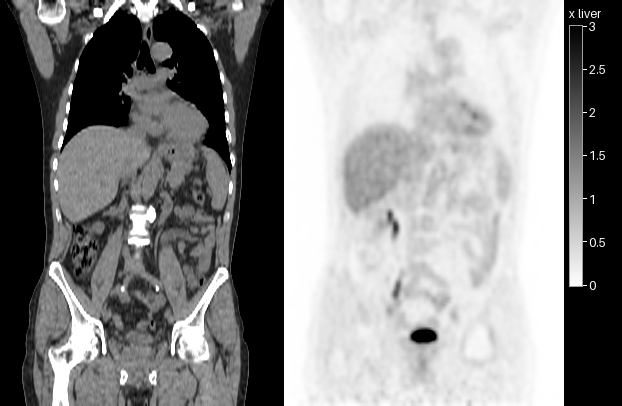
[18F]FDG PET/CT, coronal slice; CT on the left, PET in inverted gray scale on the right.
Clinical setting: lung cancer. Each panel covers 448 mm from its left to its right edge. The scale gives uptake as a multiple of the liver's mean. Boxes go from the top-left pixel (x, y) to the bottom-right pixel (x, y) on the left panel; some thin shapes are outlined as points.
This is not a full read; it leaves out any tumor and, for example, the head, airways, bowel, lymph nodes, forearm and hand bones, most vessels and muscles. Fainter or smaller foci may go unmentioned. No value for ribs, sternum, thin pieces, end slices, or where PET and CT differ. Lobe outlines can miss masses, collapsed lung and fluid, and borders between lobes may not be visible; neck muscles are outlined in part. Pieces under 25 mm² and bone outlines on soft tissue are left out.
The plane lies in the middle of the trunk.
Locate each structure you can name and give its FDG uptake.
Right adrenal gland at (122, 181) to (124, 186). Urinary bladder, (125, 328) to (154, 346), peak above 3 times the liver's mean, the top of the scale. The right kidney is at (92, 222) to (104, 233). The liver is at (57, 125) to (149, 221), here 1.0 times the whole liver's mean. Left lower lobe, (204, 112) to (231, 171), mean uptake 0.2 times the liver's. Right lower lobe, (63, 84) to (124, 146), mean uptake 0.2 times the liver's. Right middle lobe (91, 84) to (129, 121): mean uptake 0.2 times the liver's. Left upper lobe, (153, 9) to (223, 118), mean uptake 0.2 times the liver's. Right upper lobe (75, 12) to (140, 86): mean uptake 0.2 times the liver's. Pancreas (168, 172) to (181, 186): mean uptake 0.5 times the liver's. The spleen is at (204, 147) to (227, 208), mean uptake 0.7 times the liver's. The stomach is at (163, 147) to (196, 165), mean uptake 0.6 times the liver's. Myocardium at outline (174, 103) (189, 103) (190, 106) (194, 106) (204, 116) (208, 127) (201, 140) (196, 140) (195, 143) (182, 143) (181, 140) (172, 140) (171, 136) (167, 136) (164, 133) (163, 125) (173, 134) (176, 134) (177, 137) (186, 137) (186, 140) (190, 141) (191, 137) (196, 137) (202, 130) (202, 122) (197, 115) (194, 115) (193, 111) (183, 108) (182, 105) (174, 105). Left atrium (141, 94) to (172, 121): mean uptake 0.7 times the liver's. The right atrium is at (132, 109) to (157, 133), mean uptake 0.8 times the liver's. The left ventricle is at (164, 106) to (201, 140), mean uptake 0.9 times the liver's. The aorta is at (141, 162) to (161, 202) and (153, 44) to (171, 58), mean uptake 0.7 times the liver's. Left iliac artery: outline (139, 265) (143, 265) (145, 272) (149, 272) (150, 275) (153, 275) (154, 278) (157, 278) (160, 284) (158, 289) (154, 283) (151, 283) (150, 280) (147, 280) (147, 278) (144, 277) (140, 271) and (165, 309) to (170, 314). Right iliac artery at (111, 284) to (124, 293) and (103, 306) to (105, 311). Left common iliac vein at (129, 262) to (143, 277). The left external iliac vein is at (166, 315) to (173, 324). The right external iliac vein is at (103, 312) to (110, 321). Right common iliac vein: (123, 259) to (128, 271). The inferior vena cava is at (127, 125) to (146, 146) and (118, 156) to (136, 180) and (120, 197) to (127, 208), mean uptake 0.8 times the liver's. Pulmonary artery, (131, 69) to (168, 90), mean uptake 0.7 times the liver's. Left gluteus medius (217, 284) to (234, 336): mean uptake 0.3 times the liver's. The right gluteus medius is at (34, 278) to (55, 346), mean uptake 0.3 times the liver's. The left gluteus minimus is at (207, 290) to (222, 339), mean uptake 0.2 times the liver's. Right gluteus minimus, (54, 284) to (68, 339), mean uptake 0.4 times the liver's. The left iliopsoas is at (160, 250) to (210, 321) and (197, 365) to (209, 380), mean uptake 0.2 times the liver's. The right iliopsoas is at outline (117, 231) (120, 234) (118, 258) (109, 293) (100, 306) (97, 318) (90, 318) (90, 315) (87, 314) (81, 303) (74, 296) (73, 290) (68, 286) (66, 275) (76, 287) (83, 290) (87, 297) (90, 297) (95, 265) (102, 255) (108, 240) and (71, 372) to (74, 377), mean uptake 0.3 times the liver's. Left ilium and acetabulum, outline (218, 269) (225, 269) (227, 277) (222, 283) (218, 284) (207, 303) (203, 315) (204, 333) (188, 333) (184, 339) (176, 339) (172, 355) (171, 344) (174, 325) (190, 318) (190, 315) (213, 283), mean uptake 0.3 times the liver's. Left inferior pubic (ischiopubic) ramus: (149, 372) to (155, 383). Right ilium and acetabulum, outline (51, 262) (58, 262) (60, 265) (67, 286) (85, 314) (88, 315) (88, 318) (96, 319) (102, 325) (105, 352) (102, 352) (102, 344) (95, 343) (91, 336) (74, 336) (69, 303) (62, 287) (49, 274), mean uptake 0.3 times the liver's. The right inferior pubic (ischiopubic) ramus is at (120, 369) to (127, 383). The left clavicle is at (188, 3) to (194, 8). The right clavicle is at (95, 9) to (101, 18). Left femur, (179, 331) to (208, 361), mean uptake 0.1 times the liver's. The right femur is at (48, 334) to (96, 405), mean uptake 0.3 times the liver's. The left humerus is at (233, 0) to (241, 11). Right humerus, (38, 0) to (65, 24), mean uptake 0.1 times the liver's. Vertebrae (parts of five levels): (131, 0) to (157, 11) and (138, 12) to (151, 21) and (133, 206) to (142, 208) and (130, 215) to (149, 233) and (129, 237) to (149, 243). Right ribs: outline (115, 0) (124, 0) (124, 2) (118, 6) (116, 11) (113, 12) (113, 15) (111, 15) (108, 21) (106, 21) (104, 24) (106, 12) (109, 11) and (85, 34) to (91, 43) and (75, 59) to (77, 71) and (68, 84) to (72, 93) and (66, 103) to (69, 111) and (63, 119) to (66, 130) and (58, 137) to (62, 149) and (54, 159) to (56, 171) and (54, 181) to (57, 190) and (56, 209) to (60, 218). Left ribs at (169, 0) to (181, 8) and (197, 25) to (206, 33) and (214, 50) to (217, 58) and (220, 75) to (223, 83) and (223, 94) to (225, 102) and (225, 112) to (228, 121) and (226, 131) to (230, 143) and (230, 153) to (234, 165) and (229, 181) to (231, 193) and (227, 212) to (228, 218).
Further areas of uptake in the abdomen or pelvis: (110, 222) to (113, 230) and (105, 212) to (106, 218); highest among them: peak uptake 2.4 times the liver's mean.